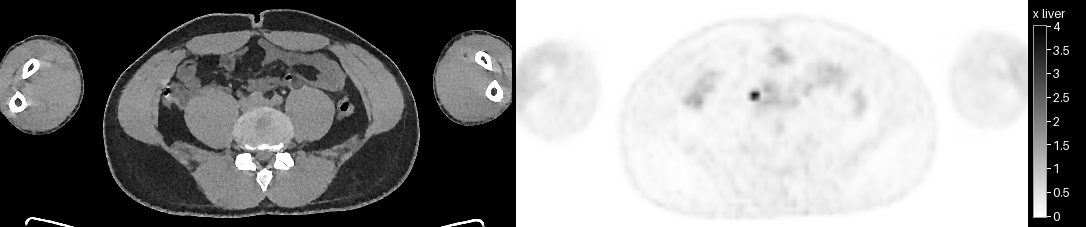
[18F]FDG PET/CT, axial slice; CT on the left, PET in inverted gray scale on the right.
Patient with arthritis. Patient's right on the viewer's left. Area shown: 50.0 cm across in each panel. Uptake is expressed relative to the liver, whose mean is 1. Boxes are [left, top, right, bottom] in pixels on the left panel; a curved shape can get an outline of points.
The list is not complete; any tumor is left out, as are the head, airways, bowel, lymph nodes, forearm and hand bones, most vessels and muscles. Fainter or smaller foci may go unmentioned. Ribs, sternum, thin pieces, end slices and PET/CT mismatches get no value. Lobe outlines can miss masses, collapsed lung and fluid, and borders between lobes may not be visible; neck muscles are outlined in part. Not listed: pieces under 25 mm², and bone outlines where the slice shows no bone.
Lower abdomen, at the iliac crests.
| Structure | Location | Uptake |
|---|---|---|
| left common iliac artery | [272, 94, 282, 105] | - |
| right common iliac artery | [249, 91, 262, 100] | - |
| left common iliac vein | [255, 98, 273, 105] | - |
| right common iliac vein | [238, 97, 253, 110] | - |
| left deep back muscles | [272, 158, 333, 204] | mean uptake 0.2 times the liver's |
| right deep back muscles | [197, 160, 257, 205] | mean uptake 0.2 times the liver's |
| left psoas | [286, 89, 330, 139] | mean uptake 0.2 times the liver's |
| right psoas | [184, 91, 236, 145] | mean uptake 0.2 times the liver's |
| vertebrae (parts of two levels) | [241, 136, 289, 150] and [276, 151, 294, 165] and [233, 153, 251, 167] and [239, 162, 252, 168] and [276, 162, 286, 168] and [258, 171, 272, 190] | - |
There is also increased uptake at [235, 92, 243, 99] (peak uptake 3.8 times the liver's mean), outside the named organs.